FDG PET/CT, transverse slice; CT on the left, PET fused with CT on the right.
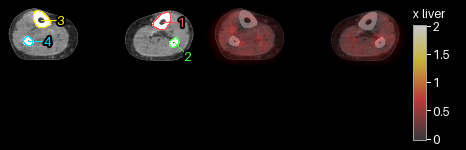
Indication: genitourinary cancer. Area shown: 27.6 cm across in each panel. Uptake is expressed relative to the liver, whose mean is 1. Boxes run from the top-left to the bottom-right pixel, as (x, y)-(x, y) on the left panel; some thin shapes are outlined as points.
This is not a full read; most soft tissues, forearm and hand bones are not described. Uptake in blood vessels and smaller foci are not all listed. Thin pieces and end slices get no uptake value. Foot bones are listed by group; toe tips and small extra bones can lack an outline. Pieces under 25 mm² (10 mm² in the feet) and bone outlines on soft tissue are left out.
Lower legs.
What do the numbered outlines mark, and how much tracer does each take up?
1: left tibia, mean uptake 0.2 times the liver's
2: left fibula
3: right tibia, mean uptake 0.2 times the liver's
4: right fibula